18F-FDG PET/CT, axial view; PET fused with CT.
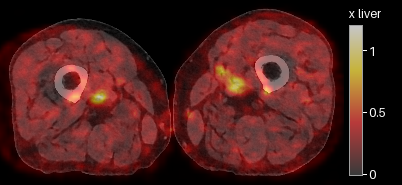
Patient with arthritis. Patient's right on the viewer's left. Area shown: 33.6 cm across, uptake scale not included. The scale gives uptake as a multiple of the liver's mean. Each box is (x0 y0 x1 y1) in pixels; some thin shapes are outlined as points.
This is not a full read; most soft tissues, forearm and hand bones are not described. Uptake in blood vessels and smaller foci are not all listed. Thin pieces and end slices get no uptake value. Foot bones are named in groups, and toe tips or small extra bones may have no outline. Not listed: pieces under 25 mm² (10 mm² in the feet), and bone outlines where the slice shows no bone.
The slice passes through the thighs.
| Structure | Location | Uptake |
|---|---|---|
| left femur | (255 53 289 91) | mean uptake 0.1 times the liver's |
| right femur | (54 63 88 102) | mean uptake 0.3 times the liver's |